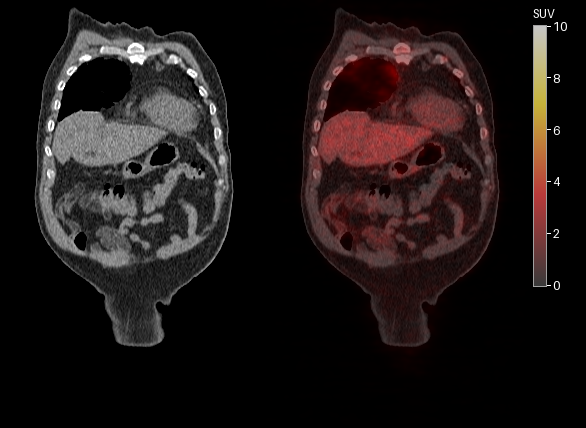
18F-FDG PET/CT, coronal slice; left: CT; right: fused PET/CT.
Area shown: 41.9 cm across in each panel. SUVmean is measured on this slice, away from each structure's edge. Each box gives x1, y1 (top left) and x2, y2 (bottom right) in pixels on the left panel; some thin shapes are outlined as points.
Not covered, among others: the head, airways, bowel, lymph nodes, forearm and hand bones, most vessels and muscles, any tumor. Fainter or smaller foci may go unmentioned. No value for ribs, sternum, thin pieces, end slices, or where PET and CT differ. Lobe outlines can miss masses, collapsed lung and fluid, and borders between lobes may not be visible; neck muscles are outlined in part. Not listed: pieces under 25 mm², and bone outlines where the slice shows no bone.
The plane lies in the front part of the trunk.
[{"structure": "liver", "location": "x1=51 y1=111 x2=166 y2=166", "uptake": "SUVmean 2.4"}, {"structure": "right middle lobe", "location": "x1=58 y1=88 x2=120 y2=119", "uptake": "SUVmean 0.6, well below the liver"}, {"structure": "right upper lobe", "location": "x1=65 y1=58 x2=128 y2=97", "uptake": "SUVmean 1.2, below the liver"}, {"structure": "stomach", "location": "x1=122 y1=143 x2=178 y2=177", "uptake": "SUVmean 1.0, below the liver"}, {"structure": "right ventricle", "location": "x1=140 y1=88 x2=195 y2=130", "uptake": "SUVmean 1.5, below the liver"}, {"structure": "sternum", "location": "x1=127 y1=43 x2=145 y2=63"}, {"structure": "right ribs", "location": "x1=100 y1=47 x2=102 y2=52 and x1=80 y1=54 x2=90 y2=61 and x1=66 y1=68 x2=76 y2=74 and x1=58 y1=83 x2=64 y2=89 and x1=54 y1=99 x2=59 y2=108 and x1=49 y1=120 x2=53 y2=130 and x1=45 y1=146 x2=50 y2=155 and x1=47 y1=169 x2=50 y2=175"}, {"structure": "left ribs", "location": "x1=169 y1=56 x2=177 y2=63 and x1=186 y1=69 x2=196 y2=78 and x1=199 y1=86 x2=206 y2=97 and x1=210 y1=103 x2=215 y2=114 and x1=214 y1=128 x2=219 y2=138"}]